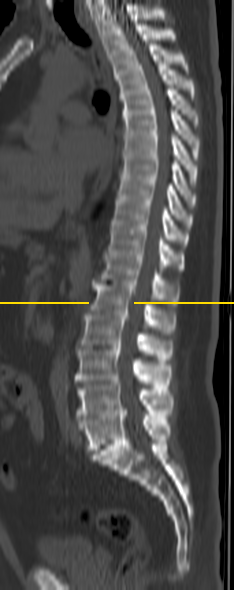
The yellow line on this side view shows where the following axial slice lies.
Level: L1.
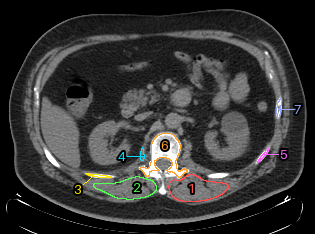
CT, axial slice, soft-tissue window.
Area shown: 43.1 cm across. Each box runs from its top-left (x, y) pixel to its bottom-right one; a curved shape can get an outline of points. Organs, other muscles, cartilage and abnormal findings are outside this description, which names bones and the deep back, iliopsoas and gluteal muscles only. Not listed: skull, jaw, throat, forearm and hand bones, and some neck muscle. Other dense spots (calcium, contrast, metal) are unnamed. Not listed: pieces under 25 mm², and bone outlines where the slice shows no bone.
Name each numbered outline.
1: left deep back muscles
2: right deep back muscles
3: right 12th rib
4: right psoas
5: left 11th rib
6: L1 vertebra
7: left 10th rib
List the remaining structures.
Part of T12: (151, 172) to (159, 177) and (159, 187) to (164, 193)
Left 12th rib: (209, 173) to (227, 177)
Right 10th rib: (35, 89) to (37, 104)
Right 11th rib: (44, 148) to (58, 166)
Left psoas: (184, 145) to (188, 160)